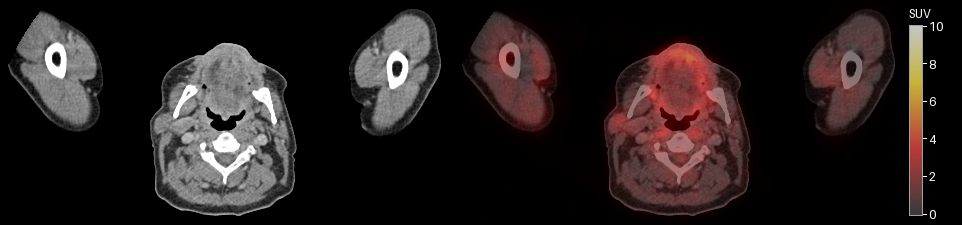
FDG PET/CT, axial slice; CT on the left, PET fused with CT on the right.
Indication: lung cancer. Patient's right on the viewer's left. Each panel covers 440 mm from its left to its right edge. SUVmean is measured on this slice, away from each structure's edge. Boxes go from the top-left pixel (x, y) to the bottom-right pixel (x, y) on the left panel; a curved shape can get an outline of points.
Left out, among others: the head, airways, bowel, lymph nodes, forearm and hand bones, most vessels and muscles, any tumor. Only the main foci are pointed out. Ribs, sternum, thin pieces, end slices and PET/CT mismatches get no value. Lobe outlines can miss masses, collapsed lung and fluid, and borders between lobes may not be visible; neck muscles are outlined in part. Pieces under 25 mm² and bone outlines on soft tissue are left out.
Level of the upper cervical spine.
Structures:
Left humerus: (387, 50) to (407, 89); mean SUV 0.5
Right humerus: (45, 42) to (65, 78); mean SUV 1.6
Cervical vertebra: (214, 133) to (239, 151) and outline (249, 146) (253, 147) (254, 152) (246, 153) (248, 159) (232, 169) (226, 175) (225, 182) (223, 173) (201, 155) (201, 153) (213, 153) (214, 160) (225, 169) (235, 162) (240, 153) (245, 153); mean SUV 1.6
Increased uptake at the level of the upper neck, over 4 cm in front of the spine covers (202, 46) to (256, 114) (SUV up to 4.8 here). There is a focus of increased uptake at the level of the upper neck, right of the midline, in front of the spine (SUV up to 4.0 here), at (195, 88) to (211, 109). Focal uptake at the level of the upper neck, right of the midline, in front of the spine, at (202, 128) to (214, 137): SUV up to 3.6 here.